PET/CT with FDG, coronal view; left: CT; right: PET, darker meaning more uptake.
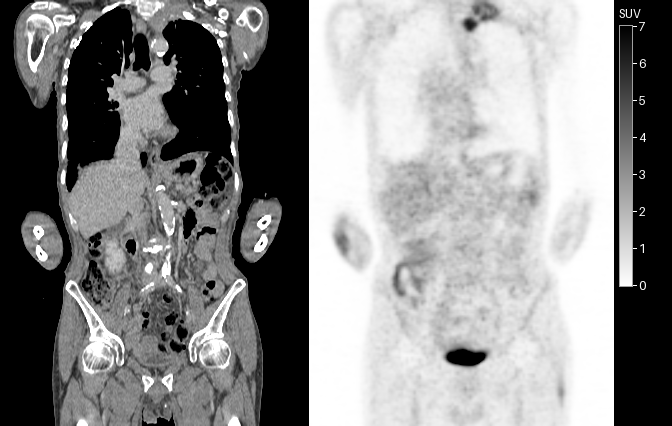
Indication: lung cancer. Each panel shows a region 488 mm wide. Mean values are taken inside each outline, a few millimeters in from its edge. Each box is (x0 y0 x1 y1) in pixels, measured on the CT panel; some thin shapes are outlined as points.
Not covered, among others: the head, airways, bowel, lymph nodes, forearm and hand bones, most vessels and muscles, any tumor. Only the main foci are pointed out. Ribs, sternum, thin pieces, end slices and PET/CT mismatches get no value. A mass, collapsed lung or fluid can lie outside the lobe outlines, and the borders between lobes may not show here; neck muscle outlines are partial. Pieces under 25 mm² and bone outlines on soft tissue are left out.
The plane lies in the middle of the trunk.
[{"structure": "left adrenal", "location": "(173 191 177 194)"}, {"structure": "bladder", "location": "(140 355 177 367)", "uptake": "peak above the display maximum of SUV 7"}, {"structure": "right kidney", "location": "(104 238 125 273)", "uptake": "mean SUV 2.9, above the liver"}, {"structure": "liver", "location": "(70 160 130 237) and (137 165 146 194)", "uptake": "mean SUV 2.1"}, {"structure": "lower lobe of the left lung", "location": "(160 109 231 162)", "uptake": "mean SUV 0.3, well below the liver"}, {"structure": "lower lobe of the right lung", "location": "(65 109 119 189) and (141 152 145 164)", "uptake": "mean SUV 0.4, well below the liver"}, {"structure": "middle lobe of the right lung", "location": "(65 92 118 119)", "uptake": "mean SUV 0.4, well below the liver"}, {"structure": "upper lobe of the left lung", "location": "(162 21 226 121)", "uptake": "mean SUV 0.5, well below the liver"}, {"structure": "upper lobe of the right lung", "location": "(66 8 131 95)", "uptake": "mean SUV 0.4, well below the liver"}, {"structure": "pancreas", "location": "(180 184 197 194)", "uptake": "mean SUV 1.6, below the liver"}, {"structure": "stomach with its contents", "location": "(159 152 202 181)", "uptake": "mean SUV 1.4, below the liver"}, {"structure": "heart muscle", "location": "(163 128 172 136)"}, {"structure": "left atrium", "location": "(122 94 163 130)", "uptake": "mean SUV 1.5, below the liver"}, {"structure": "right atrium", "location": "(120 124 141 144)", "uptake": "mean SUV 1.4, below the liver"}, {"structure": "aorta", "location": "(156 190 173 234) and (152 39 168 52)", "uptake": "mean SUV 1.6, below the liver"}, {"structure": "left common iliac artery", "location": "outline 167,270 170,274 170,277 179,285 182,292 178,292 164,279 163,272 166,272"}, {"structure": "left iliac artery", "location": "(185 304 189 316)"}, {"structure": "right iliac artery", "location": "(139 281 155 296) and (124 304 130 314)"}, {"structure": "left common iliac vein", "location": "(153 276 165 286)"}, {"structure": "left iliac vein", "location": "(185 317 191 329)"}, {"structure": "right iliac vein", "location": "(121 317 126 329)"}, {"structure": "right common iliac vein", "location": "(141 276 149 284)"}, {"structure": "IVC", "location": "(115 137 145 237)", "uptake": "mean SUV 1.5, below the liver"}, {"structure": "portal or splenic vein", "location": "(176 184 184 189)"}, {"structure": "pulmonary artery", "location": "(115 77 144 93) and (152 68 169 82)", "uptake": "mean SUV 1.6, below the liver"}, {"structure": "left gluteus medius", "location": "(237 297 252 350)", "uptake": "mean SUV 0.7"}, {"structure": "right gluteus medius", "location": "(58 306 73 361)", "uptake": "mean SUV 0.7"}, {"structure": "left gluteus minimus", "location": "(226 298 241 354)", "uptake": "mean SUV 0.7"}, {"structure": "right gluteus minimus", "location": "(72 298 85 346)", "uptake": "mean SUV 0.9"}, {"structure": "left iliopsoas muscle", "location": "(188 285 223 329) and (215 375 229 389)", "uptake": "mean SUV 0.9"}, {"structure": "right iliopsoas muscle", "location": "outline 131,272 130,290 120,315 118,331 112,333 88,303 87,298 104,310 109,310 118,289 and (86 379 101 393)", "uptake": "mean SUV 1.1"}, {"structure": "left iliac bone and acetabulum", "location": "outline 239,278 245,284 231,297 220,327 222,337 209,339 203,343 203,346 202,344 198,346 195,349 194,361 190,361 188,345 193,334 208,324 223,298", "uptake": "mean SUV 1.2"}, {"structure": "left pubis", "location": "(162 373 172 391)", "uptake": "mean SUV 1.3"}, {"structure": "right iliac bone and acetabulum", "location": "outline 70,280 75,281 81,296 95,312 103,326 119,338 123,345 123,361 121,365 117,363 117,353 114,350 104,344 93,344 90,341 91,332 84,312 76,298 65,288 66,283", "uptake": "mean SUV 1.2"}, {"structure": "right pubis", "location": "(142 375 152 391)"}, {"structure": "left clavicle", "location": "(205 0 215 5)"}, {"structure": "right clavicle", "location": "(49 2 58 10)"}, {"structure": "left femur", "location": "(199 340 230 369) and (228 415 239 425)", "uptake": "mean SUV 0.5"}, {"structure": "right femur", "location": "(82 342 112 374) and (76 418 86 425)", "uptake": "mean SUV 0.5"}, {"structure": "left humerus", "location": "(237 6 261 31)", "uptake": "mean SUV 0.4"}, {"structure": "right humerus", "location": "(26 11 53 72)", "uptake": "mean SUV 0.5"}, {"structure": "left scapula", "location": "(219 8 227 22)"}, {"structure": "right scapula", "location": "(52 11 73 31) and (32 2 48 12)", "uptake": "mean SUV 1.1"}, {"structure": "vertebrae (parts of four levels)", "location": "(136 0 158 14) and (149 238 154 241) and (143 246 160 252) and (145 266 149 273)", "uptake": "mean SUV 1.6"}, {"structure": "right ribs", "location": "(102 2 118 12) and (126 2 131 3) and (81 23 91 29) and (70 39 76 48) and (65 58 69 67) and (62 75 67 83) and (62 94 64 104) and (63 116 67 130) and (62 143 65 155) and (61 171 64 181) and (70 216 75 222)"}, {"structure": "left ribs", "location": "(183 11 193 20) and (203 24 212 31) and (217 39 222 46) and (221 56 226 65) and (223 73 228 83) and (225 92 230 100) and (228 111 231 125) and (230 143 234 155) and (235 173 238 187)"}]
Increased uptake in or close to the bladder lies at (136 347 177 365); peak above the display maximum of SUV 7.
Increased uptake in the chest, left of the midline, next to the upper lobe of the left lung covers (152 0 189 31) (SUV up to 6.4 here).
There is increased uptake outside the named organs at (85 270 88 288) (SUV up to 4.8 here).